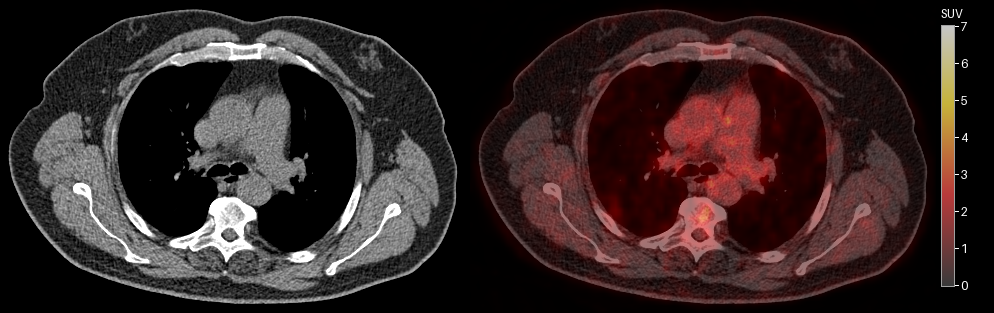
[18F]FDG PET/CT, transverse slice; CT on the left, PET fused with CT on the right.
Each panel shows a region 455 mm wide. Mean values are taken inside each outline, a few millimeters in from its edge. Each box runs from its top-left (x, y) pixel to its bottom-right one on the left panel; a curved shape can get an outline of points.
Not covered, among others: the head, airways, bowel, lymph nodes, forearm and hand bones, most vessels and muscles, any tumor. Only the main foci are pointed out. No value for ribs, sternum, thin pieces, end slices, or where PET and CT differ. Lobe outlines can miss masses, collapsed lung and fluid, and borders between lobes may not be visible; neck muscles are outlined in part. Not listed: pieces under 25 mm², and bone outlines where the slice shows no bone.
Thoracic level.
Outlined structures:
- Left lower lobe: (259, 205) to (317, 250); SUVmean 0.5
- Left upper lobe: (267, 66) to (355, 238); SUVmean 0.6
- Right upper lobe: (118, 63) to (229, 235); SUVmean 0.7
- Aorta: (212, 100) to (248, 138) and (236, 174) to (272, 205); SUVmean 1.9
- Pulmonary artery: (241, 97) to (288, 185); SUVmean 2.0
- Left deep back muscles: (232, 253) to (266, 275); SUVmean 0.5
- Right deep back muscles: (189, 248) to (220, 272); SUVmean 0.9
- Left scapula: outline (393, 203) (399, 206) (400, 212) (388, 218) (376, 236) (339, 263) (332, 274) (328, 273) (327, 269) (334, 262) (354, 252) (378, 230) (386, 208)
- Right scapula: outline (77, 183) (83, 183) (89, 187) (91, 209) (100, 223) (111, 234) (120, 239) (131, 252) (146, 259) (147, 262) (135, 262) (126, 259) (126, 249) (123, 244) (108, 234) (97, 223) (91, 215) (88, 199) (74, 191) (73, 187)
- Sternum: (227, 43) to (263, 59)
- Vertebra: (190, 197) to (255, 259); SUVmean 2.0
- Right ribs: (150, 54) to (180, 72) and (125, 208) to (154, 236) and outline (210, 220) (212, 223) (210, 229) (193, 240) (191, 244) (186, 247) (172, 244) (173, 240) (198, 231)
- Left ribs: outline (359, 183) (360, 188) (358, 189) (358, 198) (354, 210) (348, 222) (336, 233) (346, 212) (350, 197) and (287, 251) to (312, 261)